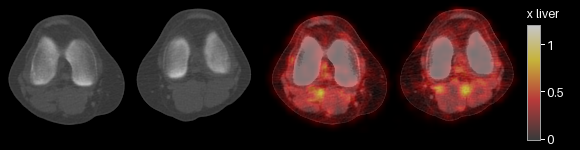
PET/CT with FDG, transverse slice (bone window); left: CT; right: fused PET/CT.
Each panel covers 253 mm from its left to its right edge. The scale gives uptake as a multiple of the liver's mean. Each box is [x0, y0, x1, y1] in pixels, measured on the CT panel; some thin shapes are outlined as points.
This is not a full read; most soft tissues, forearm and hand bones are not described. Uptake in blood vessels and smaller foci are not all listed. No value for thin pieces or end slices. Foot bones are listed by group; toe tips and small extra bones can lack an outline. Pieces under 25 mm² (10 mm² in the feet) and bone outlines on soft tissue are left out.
At or near the knees.
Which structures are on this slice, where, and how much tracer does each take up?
Left femur [163, 36, 191, 80] and [202, 31, 230, 75]: about 0.1 x liver. The right femur is at [30, 36, 97, 87], about 0.1 x liver.